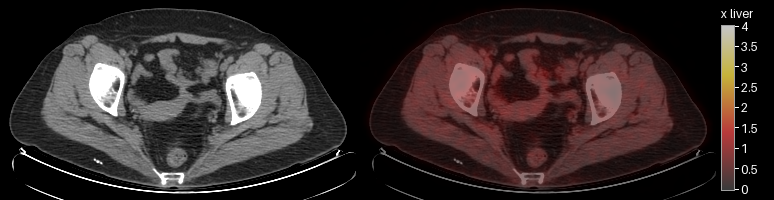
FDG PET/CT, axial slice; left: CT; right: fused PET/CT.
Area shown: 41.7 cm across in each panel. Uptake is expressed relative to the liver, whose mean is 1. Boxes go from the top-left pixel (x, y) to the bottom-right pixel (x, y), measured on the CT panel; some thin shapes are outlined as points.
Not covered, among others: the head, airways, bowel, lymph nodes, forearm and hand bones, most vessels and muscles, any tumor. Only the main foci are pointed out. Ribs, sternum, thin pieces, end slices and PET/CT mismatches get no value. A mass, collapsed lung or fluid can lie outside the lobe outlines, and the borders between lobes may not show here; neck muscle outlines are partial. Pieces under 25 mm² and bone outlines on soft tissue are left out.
Pelvic level.
Left external iliac or femoral artery: (226, 56) to (233, 62). The right external iliac or femoral artery is at (120, 50) to (126, 57). Left external iliac or femoral vein: (220, 61) to (227, 71). Right external iliac or femoral vein: (125, 58) to (131, 68). The left gluteus maximus is at outline (304, 113) (308, 126) (296, 140) (216, 170) (202, 168) (205, 160) (216, 151), about 0.4 x liver. Right gluteus maximus, outline (49, 99) (69, 117) (126, 143) (144, 161) (149, 173) (140, 172) (90, 145) (55, 131) (46, 123) (43, 114), about 0.5 x liver. Left gluteus medius (268, 71) to (303, 123): about 0.5 x liver. Right gluteus medius, (51, 62) to (77, 112), about 0.6 x liver. The left gluteus minimus is at outline (274, 70) (278, 71) (274, 103) (264, 117) (253, 121), about 0.5 x liver. The right gluteus minimus is at (75, 66) to (96, 107), about 0.6 x liver. The left iliopsoas muscle is at (228, 51) to (263, 73), about 0.4 x liver. Right iliopsoas muscle (90, 43) to (122, 68): about 0.6 x liver. The left iliac bone and acetabulum are at (226, 72) to (261, 124), about 0.5 x liver. Right iliac bone and acetabulum, (90, 63) to (123, 115), about 0.6 x liver. Coccyx or lowest sacrum at (154, 170) to (183, 183).